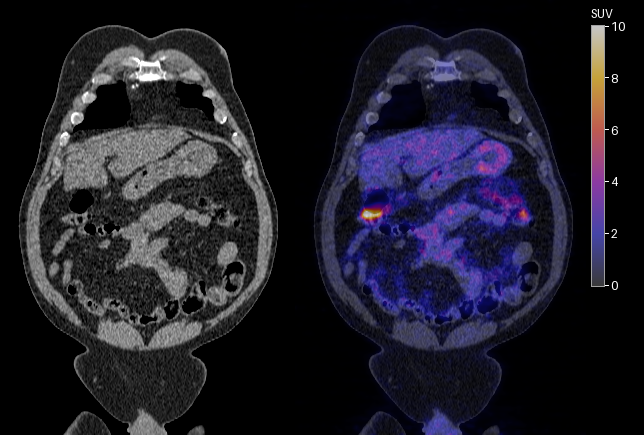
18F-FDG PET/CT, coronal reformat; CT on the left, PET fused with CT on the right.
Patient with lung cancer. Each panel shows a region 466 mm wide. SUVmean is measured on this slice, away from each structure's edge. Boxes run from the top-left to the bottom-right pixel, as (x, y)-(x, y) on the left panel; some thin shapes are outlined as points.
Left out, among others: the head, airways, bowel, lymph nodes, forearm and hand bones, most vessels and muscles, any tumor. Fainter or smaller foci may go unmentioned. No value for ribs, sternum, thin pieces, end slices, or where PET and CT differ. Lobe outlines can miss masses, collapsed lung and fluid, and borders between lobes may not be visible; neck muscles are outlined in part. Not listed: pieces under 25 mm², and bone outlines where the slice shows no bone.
The plane lies in the front part of the trunk.
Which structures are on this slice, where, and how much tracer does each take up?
Liver, (63, 129)-(189, 190), mean SUV 2.1. The middle lobe of the right lung is at (74, 88)-(128, 130), mean SUV 0.3, well below the liver. The upper lobe of the left lung is at (179, 86)-(211, 119), mean SUV 0.1, well below the liver. Upper lobe of the right lung at (102, 86)-(120, 89). Stomach with its contents (123, 141)-(216, 200): mean SUV 2.4; in or next to it: SUV up to 5.2 here. Sternum at (137, 60)-(162, 81). Right ribs at (82, 92)-(88, 102) and (71, 112)-(76, 123) and (62, 131)-(66, 134).
There is increased uptake outside the named organs at (65, 206)-(88, 220), (223, 208)-(231, 218), (197, 195)-(202, 198), (90, 206)-(92, 211) and (220, 199)-(224, 201) (brightest of these: peak above the display maximum of SUV 10).